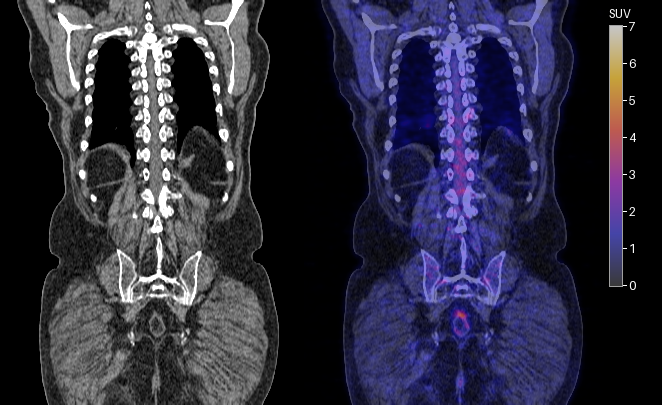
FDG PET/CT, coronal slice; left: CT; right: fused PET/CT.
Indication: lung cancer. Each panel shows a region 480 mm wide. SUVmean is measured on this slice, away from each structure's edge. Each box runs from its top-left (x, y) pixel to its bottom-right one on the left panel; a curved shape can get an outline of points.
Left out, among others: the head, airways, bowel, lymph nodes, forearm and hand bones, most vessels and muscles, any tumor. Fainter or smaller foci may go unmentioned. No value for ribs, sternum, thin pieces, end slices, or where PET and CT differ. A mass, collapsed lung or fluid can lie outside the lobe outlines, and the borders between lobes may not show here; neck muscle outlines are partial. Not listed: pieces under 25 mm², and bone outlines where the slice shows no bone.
The plane lies in the back part of the trunk.
The left lower lobe is at (171, 39) to (216, 149), SUVmean 0.8. Right lower lobe, (89, 67) to (134, 160), SUVmean 0.8. The left upper lobe is at (183, 39) to (201, 51). The right upper lobe is at (94, 39) to (130, 80), SUVmean 0.6. Left deep back muscles (164, 201) to (202, 273) and (152, 0) to (170, 31): SUVmean 1.0. Right deep back muscles (115, 221) to (155, 271) and (124, 0) to (144, 33): SUVmean 0.9. The left gluteus maximus is at (192, 276) to (261, 404), SUVmean 0.8. The right gluteus maximus is at (53, 276) to (113, 404), SUVmean 0.7. The left gluteus medius is at (199, 255) to (218, 288), SUVmean 0.7. Right gluteus medius (98, 251) to (118, 286): SUVmean 0.9. Left ilium (180, 251) to (200, 305): SUVmean 1.5. The right ilium is at (117, 249) to (135, 301), SUVmean 1.6. The sacrum is at outline (158, 266) (163, 276) (175, 277) (175, 280) (183, 287) (184, 303) (180, 303) (175, 299) (172, 283) (158, 275) (148, 282) (144, 282) (141, 285) (140, 297) (130, 301) (131, 287) (137, 282) (139, 276) (153, 276) (157, 273) and (147, 285) to (167, 295), SUVmean 1.1. Left scapula, outline (232, 0) (242, 1) (228, 26) (228, 35) (231, 37) (233, 51) (233, 81) (229, 93) (232, 45) (227, 35) (227, 30) (223, 25) (216, 25) (215, 23) (212, 25) (211, 23) (206, 23) (206, 21) (224, 21) (229, 16), SUVmean 1.0. Right scapula, outline (58, 13) (62, 13) (66, 20) (75, 26) (78, 24) (82, 26) (90, 24) (92, 26) (87, 29) (83, 27) (82, 29) (73, 29) (69, 32) (69, 63) (74, 73) (74, 78) (78, 82) (77, 89) (71, 83) (67, 61) (68, 36) (59, 21) and (48, 0) to (55, 3), SUVmean 0.8. The vertebrae (parts of 17 levels) are at (145, 2) to (149, 8) and (145, 13) to (151, 20) and (145, 22) to (152, 33) and (164, 24) to (169, 31) and (130, 26) to (136, 36) and (142, 34) to (156, 42) and (152, 37) to (166, 51) and (133, 41) to (147, 53) and (152, 51) to (163, 63) and (139, 52) to (144, 61) and (155, 62) to (160, 74) and (141, 66) to (146, 76) and (157, 79) to (160, 89) and (143, 81) to (146, 91) and (158, 96) to (163, 106) and (145, 97) to (147, 106) and (159, 109) to (165, 123) and (144, 111) to (149, 123) and (144, 126) to (149, 141) and (159, 127) to (165, 141) and (142, 148) to (148, 160) and (161, 148) to (167, 160) and (143, 169) to (148, 179) and (163, 169) to (168, 179) and (159, 186) to (180, 216) and (141, 189) to (152, 201) and (142, 206) to (148, 216) and (167, 206) to (172, 215) and (149, 212) to (151, 216) and (133, 212) to (137, 216) and (149, 216) to (162, 231) and (156, 238) to (160, 254) and (157, 255) to (160, 265), SUVmean 1.5. Right ribs at outline (125, 26) (129, 32) (129, 35) (127, 35) (126, 33) (124, 33) (123, 35) (119, 35) (118, 33) (110, 33) (109, 35) (104, 36) (103, 38) (98, 38) (95, 42) (93, 42) (94, 37) (97, 36) (98, 34) (103, 34) (104, 32) (105, 34) (106, 32) (107, 34) (109, 34) (110, 32) (113, 32) (114, 30) (116, 30) (117, 28) (124, 28) and (126, 41) to (132, 48) and (87, 51) to (96, 59) and (131, 52) to (137, 61) and (86, 64) to (92, 74) and (131, 67) to (139, 76) and (84, 79) to (91, 87) and (133, 81) to (140, 89) and (86, 96) to (90, 104) and (134, 96) to (141, 104) and (136, 111) to (141, 119) and (86, 116) to (90, 126) and (136, 127) to (141, 136) and (81, 141) to (86, 149) and (136, 150) to (141, 158) and (79, 171) to (83, 177) and (90, 195) to (95, 201). Left ribs: (172, 24) to (195, 33) and (169, 36) to (175, 42) and (194, 37) to (207, 46) and (164, 51) to (170, 57) and (206, 52) to (213, 61) and (161, 62) to (169, 72) and (210, 67) to (217, 76) and (163, 77) to (169, 87) and (213, 84) to (219, 95) and (164, 94) to (171, 102) and (216, 105) to (221, 115) and (166, 109) to (172, 119) and (167, 127) to (171, 136) and (220, 129) to (228, 140) and (169, 150) to (173, 158) and (227, 161) to (232, 170) and (223, 193) to (226, 201).